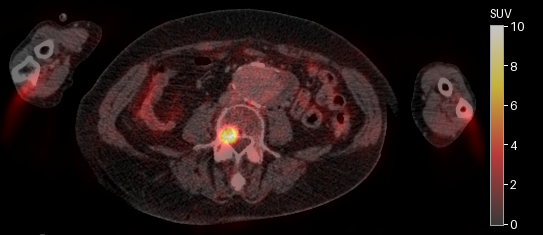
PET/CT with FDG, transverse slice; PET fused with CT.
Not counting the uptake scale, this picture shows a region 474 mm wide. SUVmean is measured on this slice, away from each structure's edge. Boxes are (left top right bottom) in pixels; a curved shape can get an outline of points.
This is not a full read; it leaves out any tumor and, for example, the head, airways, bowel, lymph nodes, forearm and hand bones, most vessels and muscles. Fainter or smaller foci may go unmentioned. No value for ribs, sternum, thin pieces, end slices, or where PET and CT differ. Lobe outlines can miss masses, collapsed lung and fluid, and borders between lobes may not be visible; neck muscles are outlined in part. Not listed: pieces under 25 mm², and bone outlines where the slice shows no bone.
The slice passes through the abdomen.
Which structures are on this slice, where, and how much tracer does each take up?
Aorta, (236 63 282 102), SUVmean about 1.4. The inferior vena cava is at (219 91 238 104). Left deep back muscles, (245 159 299 199), SUVmean about 0.6. Right deep back muscles, (176 157 230 199), SUVmean about 0.5. Left psoas (268 111 290 144): SUVmean about 0.8. Right psoas, (183 106 213 142), SUVmean about 0.6. Vertebrae (parts of two levels) (194 105 279 162) and (222 151 230 159) and (248 152 255 161) and (233 174 244 188): SUVmean about 1.5 outside the focus.
There is a focus of increased uptake at the edge of the spine (peak SUV 9.6 in this picture), at (218 127 238 145).